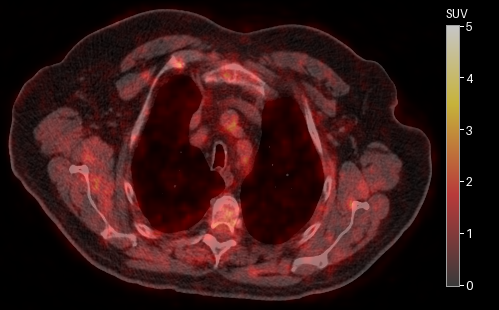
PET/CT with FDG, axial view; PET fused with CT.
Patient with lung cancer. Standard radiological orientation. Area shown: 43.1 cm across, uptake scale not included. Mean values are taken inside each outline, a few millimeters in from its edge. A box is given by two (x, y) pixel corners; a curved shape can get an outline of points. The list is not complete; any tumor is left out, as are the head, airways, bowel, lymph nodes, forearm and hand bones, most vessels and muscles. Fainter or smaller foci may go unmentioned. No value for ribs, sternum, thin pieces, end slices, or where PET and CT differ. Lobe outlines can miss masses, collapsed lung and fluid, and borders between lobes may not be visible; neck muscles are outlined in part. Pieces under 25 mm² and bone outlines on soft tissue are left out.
The slice passes through the chest.
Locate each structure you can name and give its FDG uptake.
Outlined structures:
Lower lobe of the left lung: (242, 205)-(298, 243); mean SUV 0.5
Upper lobe of the left lung: (242, 102)-(322, 227); mean SUV 0.5
Upper lobe of the right lung: (133, 77)-(222, 230); mean SUV 0.5
Left paraspinal muscles: (223, 247)-(255, 267); mean SUV 0.7
Right paraspinal muscles: (179, 245)-(212, 267); mean SUV 1.4
Left scapula: outline (354, 201) (366, 202) (368, 207) (355, 211) (350, 227) (328, 252) (326, 264) (318, 267) (304, 263) (293, 269) (296, 259) (318, 255) (336, 240) (350, 222)
Right scapula: outline (72, 165) (87, 167) (90, 196) (95, 206) (116, 231) (134, 235) (136, 245) (133, 246) (128, 237) (105, 237) (102, 234) (104, 221) (88, 198) (84, 176) (79, 172) (71, 172)
Sternum: (206, 63)-(264, 93)
Vertebrae (parts of two levels): (216, 196)-(238, 210) and (211, 205)-(238, 232) and outline (205, 237) (210, 239) (213, 237) (220, 244) (227, 240) (235, 240) (236, 243) (221, 253) (216, 266) (216, 256) (210, 245) (205, 243); mean SUV 1.6
Right ribs: outline (173, 57) (181, 66) (170, 67) (159, 76) (150, 97) (149, 109) (131, 144) (131, 133) (148, 96) (147, 89) and (125, 182)-(133, 204) and (136, 224)-(155, 238) and (192, 236)-(199, 241)
Left ribs: (307, 110)-(321, 153) and (323, 177)-(330, 199) and (299, 224)-(318, 243)